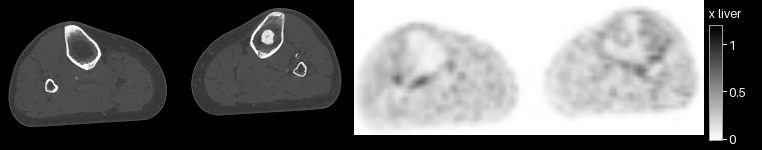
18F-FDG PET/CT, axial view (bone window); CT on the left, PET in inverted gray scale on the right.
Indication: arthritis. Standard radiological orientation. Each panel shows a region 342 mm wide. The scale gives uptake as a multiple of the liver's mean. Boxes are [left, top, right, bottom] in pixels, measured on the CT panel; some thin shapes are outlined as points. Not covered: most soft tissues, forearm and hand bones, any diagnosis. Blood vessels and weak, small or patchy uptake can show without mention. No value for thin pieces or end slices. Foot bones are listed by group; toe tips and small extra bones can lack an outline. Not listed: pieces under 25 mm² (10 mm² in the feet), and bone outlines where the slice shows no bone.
The slice passes through the lower legs.
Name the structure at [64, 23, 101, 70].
Right tibia, mean uptake 0.1 times the liver's.
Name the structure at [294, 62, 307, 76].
Left fibula.
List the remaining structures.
Left tibia: [251, 11, 285, 58]; mean uptake 0.2 times the liver's
Right fibula: [45, 77, 58, 93]